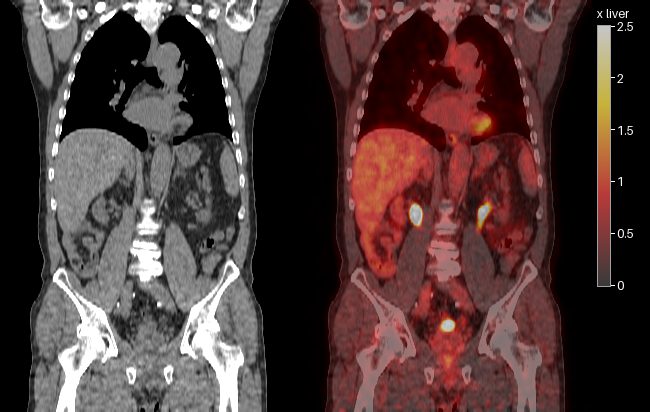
18F-FDG PET/CT, coronal view; left: CT; right: fused PET/CT.
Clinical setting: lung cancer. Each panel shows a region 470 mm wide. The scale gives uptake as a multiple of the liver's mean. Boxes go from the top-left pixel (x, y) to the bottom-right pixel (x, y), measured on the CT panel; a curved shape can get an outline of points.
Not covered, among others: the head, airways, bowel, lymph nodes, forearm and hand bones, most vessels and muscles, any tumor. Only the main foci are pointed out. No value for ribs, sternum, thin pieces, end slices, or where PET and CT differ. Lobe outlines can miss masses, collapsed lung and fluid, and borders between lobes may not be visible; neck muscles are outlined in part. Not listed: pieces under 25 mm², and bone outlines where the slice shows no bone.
The plane lies in the middle of the trunk.
Anatomy and uptake:
- Left adrenal gland: (174, 165) to (183, 180)
- Right adrenal gland: (119, 178) to (129, 186)
- Urinary bladder: (138, 325) to (157, 339); peak over 2.5 x liver, where the scale ends
- Left kidney: (196, 200) to (210, 221)
- Right kidney: (92, 197) to (109, 224); mean uptake 0.9 times the liver's
- Liver: (54, 131) to (131, 233); mean uptake on this slice 1.0 times the whole liver's mean
- Left lower lobe: (194, 125) to (231, 139) and (174, 134) to (191, 143)
- Right lower lobe: (60, 94) to (146, 149); mean uptake 0.3 times the liver's
- Right middle lobe: (93, 94) to (109, 99)
- Left upper lobe: (158, 16) to (228, 124); mean uptake 0.3 times the liver's
- Right upper lobe: (68, 12) to (149, 102); mean uptake 0.2 times the liver's
- Pancreas: (199, 172) to (211, 193)
- Spleen: (219, 144) to (237, 196); mean uptake 0.6 times the liver's
- Stomach: (177, 144) to (200, 164); mean uptake 0.7 times the liver's
- Myocardium: (177, 115) to (191, 130)
- Left atrium: (130, 97) to (171, 130); mean uptake 0.7 times the liver's
- Aorta: (150, 144) to (170, 196) and (158, 44) to (179, 68); mean uptake 0.7 times the liver's
- Right iliac artery: (115, 303) to (119, 314)
- Left iliac vein: (150, 281) to (174, 311); mean uptake 0.6 times the liver's
- Right iliac vein: (121, 281) to (132, 317); mean uptake 0.8 times the liver's
- Inferior vena cava: (125, 153) to (134, 180)
- Portal and splenic vein: (201, 165) to (204, 174)
- Pulmonary artery: (163, 72) to (180, 83) and (117, 94) to (121, 96); mean uptake 0.6 times the liver's
- Left gluteus medius: (229, 278) to (254, 342); mean uptake 0.3 times the liver's
- Right gluteus medius: (36, 284) to (63, 352); mean uptake 0.4 times the liver's
- Left gluteus minimus: (216, 290) to (234, 342); mean uptake 0.3 times the liver's
- Right gluteus minimus: (61, 290) to (79, 342); mean uptake 0.4 times the liver's
- Left iliopsoas: (165, 225) to (222, 308); mean uptake 0.2 times the liver's
- Right iliopsoas: outline (125, 209) (129, 209) (131, 215) (131, 233) (124, 277) (115, 302) (107, 311) (103, 311) (94, 302) (90, 302) (89, 299) (81, 296) (77, 289) (74, 289) (70, 275) (73, 275) (82, 287) (86, 287) (92, 281) (98, 280) (100, 259) (104, 247) (109, 234) (121, 221); mean uptake 0.3 times the liver's
- Left ilium and acetabulum: outline (227, 262) (233, 262) (236, 265) (238, 274) (234, 280) (231, 280) (224, 287) (217, 300) (213, 317) (217, 321) (219, 330) (217, 333) (199, 333) (198, 336) (193, 336) (191, 333) (187, 337) (187, 342) (191, 346) (193, 355) (181, 352) (180, 346) (191, 309) (193, 306) (197, 306) (205, 297) (208, 297) (212, 290) (216, 289) (223, 277); mean uptake 0.3 times the liver's
- Left inferior pubic (ischiopubic) ramus: (163, 365) to (172, 383)
- Right ilium and acetabulum: outline (58, 268) (64, 268) (70, 286) (79, 293) (80, 297) (88, 300) (89, 303) (93, 303) (98, 309) (102, 309) (116, 346) (116, 355) (109, 355) (107, 358) (106, 353) (109, 349) (107, 339) (99, 339) (98, 336) (77, 336) (77, 328) (78, 325) (82, 324) (82, 318) (76, 303) (73, 302) (69, 293) (53, 280); mean uptake 0.4 times the liver's
- Right inferior pubic (ischiopubic) ramus and ischium: (126, 368) to (135, 383)
- Left clavicle: (192, 6) to (200, 11)
- Right clavicle: (96, 3) to (105, 11)
- Left femur: (192, 331) to (242, 411); mean uptake 0.2 times the liver's
- Right femur: (56, 334) to (105, 411); mean uptake 0.3 times the liver's
- Left humerus: (225, 0) to (255, 30); mean uptake 0.1 times the liver's
- Right humerus: (40, 0) to (72, 27); mean uptake 0.2 times the liver's
- Left scapula: (210, 9) to (218, 18)
- Right scapula: (78, 9) to (86, 18)
- Vertebrae (parts of 7 levels): (142, 0) to (154, 2) and (137, 3) to (160, 18) and (142, 19) to (157, 30) and (143, 206) to (154, 214) and (139, 218) to (158, 227) and (140, 231) to (145, 233) and (134, 240) to (154, 249) and (139, 256) to (143, 258) and (141, 256) to (151, 264) and (136, 272) to (155, 280); mean uptake 0.5 times the liver's
- Right ribs: (123, 3) to (136, 8) and (100, 12) to (113, 24) and (135, 16) to (138, 21) and (85, 31) to (92, 40) and (74, 53) to (79, 61) and (68, 75) to (73, 83) and (64, 91) to (69, 99) and (59, 109) to (64, 118) and (56, 125) to (61, 136) and (53, 144) to (56, 155) and (49, 169) to (53, 180) and (51, 200) to (55, 211)
- Left ribs: (161, 3) to (171, 8) and (186, 16) to (199, 27) and (206, 37) to (213, 43) and (217, 59) to (222, 68) and (222, 78) to (226, 86) and (225, 97) to (230, 105) and (229, 115) to (234, 124) and (232, 131) to (238, 143) and (236, 150) to (241, 161) and (240, 175) to (243, 186)
On PET there is increased uptake at (144, 321) to (155, 330), in or next to the urinary bladder (peak over 2.5 x liver, where the scale ends).
There is also increased uptake at (111, 203) to (124, 224) and (180, 206) to (190, 227) (brightest of these: peak over 2.5 x liver, where the scale ends).